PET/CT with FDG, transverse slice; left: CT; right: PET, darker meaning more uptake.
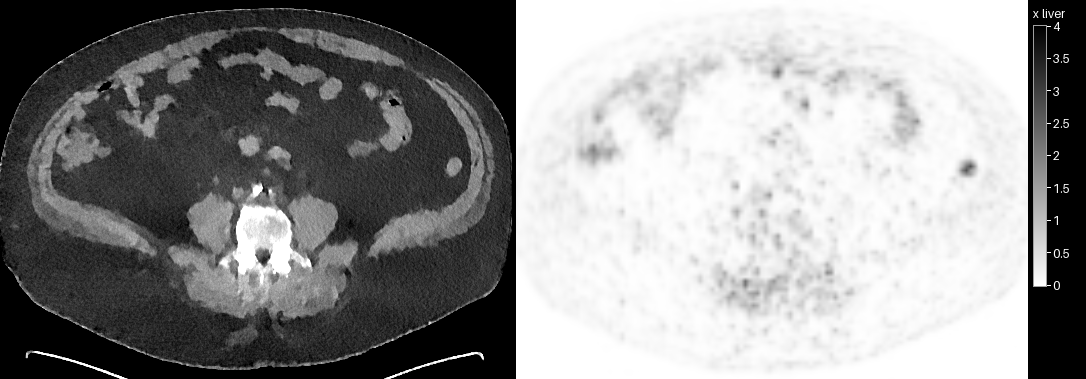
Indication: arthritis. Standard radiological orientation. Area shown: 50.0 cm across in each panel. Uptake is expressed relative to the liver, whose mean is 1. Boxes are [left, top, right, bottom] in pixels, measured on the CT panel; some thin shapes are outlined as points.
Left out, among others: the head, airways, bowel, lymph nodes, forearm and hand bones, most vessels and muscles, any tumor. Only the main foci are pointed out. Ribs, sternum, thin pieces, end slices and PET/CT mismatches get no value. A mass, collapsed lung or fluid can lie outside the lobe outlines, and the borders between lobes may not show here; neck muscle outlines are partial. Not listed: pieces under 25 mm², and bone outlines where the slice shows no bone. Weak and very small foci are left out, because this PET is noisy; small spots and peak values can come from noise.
The slice passes through the abdomen.
Left common iliac artery at [268, 188, 276, 196]. The right common iliac artery is at [252, 183, 262, 194]. Left deep back muscles, [269, 265, 339, 316], mean uptake 0.5 times the liver's. The right deep back muscles are at [189, 269, 257, 314], mean uptake 0.8 times the liver's. Left psoas [291, 198, 333, 250]: mean uptake 0.2 times the liver's. Right psoas, [192, 198, 233, 248], mean uptake 0.3 times the liver's. The vertebra is at [224, 208, 309, 273], mean uptake 0.5 times the liver's.
There is also increased uptake at [446, 164, 456, 172] (peak uptake 2.7 times the liver's mean), outside the named organs.